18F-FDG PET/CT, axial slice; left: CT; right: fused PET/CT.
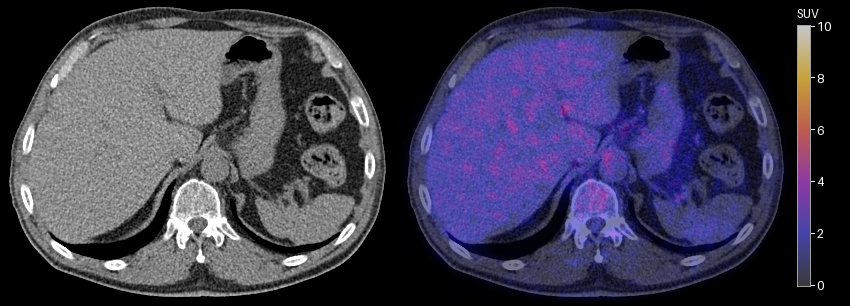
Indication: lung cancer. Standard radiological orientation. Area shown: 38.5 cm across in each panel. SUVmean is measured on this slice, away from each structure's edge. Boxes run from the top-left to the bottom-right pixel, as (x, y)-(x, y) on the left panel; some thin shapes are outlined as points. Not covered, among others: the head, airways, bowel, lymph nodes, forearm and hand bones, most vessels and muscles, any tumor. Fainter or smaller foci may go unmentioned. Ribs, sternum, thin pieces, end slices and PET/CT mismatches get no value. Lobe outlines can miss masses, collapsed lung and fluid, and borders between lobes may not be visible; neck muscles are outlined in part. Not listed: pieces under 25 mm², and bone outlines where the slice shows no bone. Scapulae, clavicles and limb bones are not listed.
Level of the lung bases and upper abdomen.
On this slice:
- Liver: (30, 28)-(240, 243); SUVmean 2.3
- Left lower lobe: outline (250, 233) (251, 233) (252, 235) (257, 236) (258, 238) (263, 239) (264, 241) (269, 242) (270, 244) (272, 244) (273, 245) (278, 245) (279, 247) (286, 247) (287, 249) (292, 249) (293, 248) (296, 248) (297, 247) (303, 247) (304, 245) (312, 249) (317, 244) (323, 244) (324, 242) (326, 243) (324, 243) (322, 244) (321, 246) (319, 246) (318, 248) (315, 248) (314, 249) (305, 249) (304, 251) (298, 251) (297, 252) (281, 252) (280, 251) (278, 251) (277, 249) (272, 249) (271, 248) (268, 248) (268, 247) (267, 246) (265, 246) (264, 244) (259, 243) (259, 242) (257, 240) (256, 240) (256, 239) (254, 237) (253, 237) (253, 236) (251, 234) (250, 234)
- Right lower lobe: outline (167, 194) (169, 206) (163, 223) (154, 237) (135, 251) (115, 258) (98, 258) (70, 249) (76, 245) (109, 245) (135, 238) (156, 220)
- Spleen: (256, 193)-(354, 244); SUVmean 1.4
- Stomach: (219, 35)-(284, 175); SUVmean 1.1
- Aorta: (201, 153)-(229, 181); SUVmean 2.4
- Inferior vena cava: (170, 148)-(183, 160)
- Portal and splenic vein: (285, 178)-(308, 200)
- Left deep back muscles: (207, 244)-(277, 280); SUVmean 0.7
- Right deep back muscles: (127, 244)-(194, 280); SUVmean 0.7
- Vertebrae (parts of two levels): (172, 179)-(223, 248) and (198, 250)-(203, 261); SUVmean 2.6
- Right ribs: (24, 125)-(34, 151) and (21, 184)-(32, 211) and (167, 219)-(175, 235) and (51, 239)-(70, 257) and (104, 261)-(124, 269)
- Left ribs: (352, 98)-(368, 124) and (365, 153)-(374, 177) and (218, 217)-(240, 240) and (336, 224)-(354, 243) and (283, 255)-(306, 264)